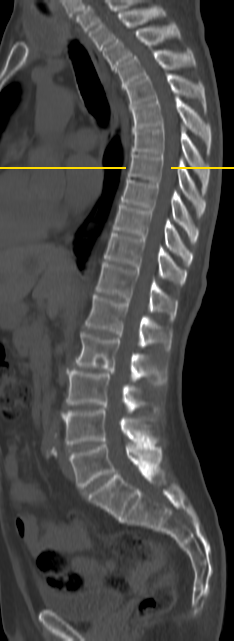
Sagittal CT along the spine; the yellow line, broken over the vertebra, marks the level of the next picture.
The line runs through the body of T8.
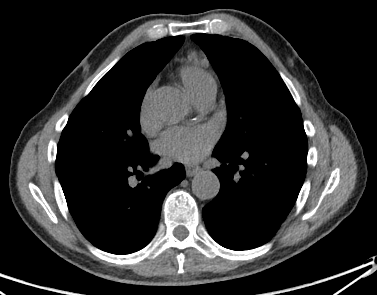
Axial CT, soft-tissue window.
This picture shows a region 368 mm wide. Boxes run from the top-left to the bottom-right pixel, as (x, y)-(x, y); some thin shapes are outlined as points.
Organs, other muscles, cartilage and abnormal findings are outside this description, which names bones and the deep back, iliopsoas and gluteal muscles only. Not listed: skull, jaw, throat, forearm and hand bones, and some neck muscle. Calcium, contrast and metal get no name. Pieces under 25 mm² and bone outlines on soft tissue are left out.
Part of T7: (178, 253)-(183, 271). The T8 vertebra is at (151, 192)-(213, 256). The left rib 4 is at (281, 75)-(300, 105). The left rib 5 is at (304, 122)-(313, 136). Left rib 6: (307, 149)-(316, 166). The left rib 7 is at (296, 184)-(309, 214). Left rib 8: outline (200, 227) (214, 243) (227, 250) (246, 252) (266, 246) (267, 248) (249, 258) (223, 257) (216, 254) (203, 238) (199, 232). Right rib 4 at (84, 62)-(113, 95). The right rib 5 is at (56, 116)-(66, 131). Right rib 6: (48, 143)-(55, 162). The right rib 7 is at (55, 184)-(67, 219). The right rib 8 is at outline (156, 239) (159, 239) (147, 256) (135, 262) (116, 263) (93, 252) (98, 250) (110, 255) (130, 255) (146, 248). Sternum: (168, 20)-(210, 34). Left scapula at outline (335, 170) (338, 170) (339, 174) (336, 186) (322, 197) (315, 211) (310, 216) (303, 218) (317, 205) (332, 172). Right scapula at (30, 184)-(56, 221). Left paraspinal muscles at (185, 250)-(223, 271). Right paraspinal muscles: (146, 250)-(175, 271).